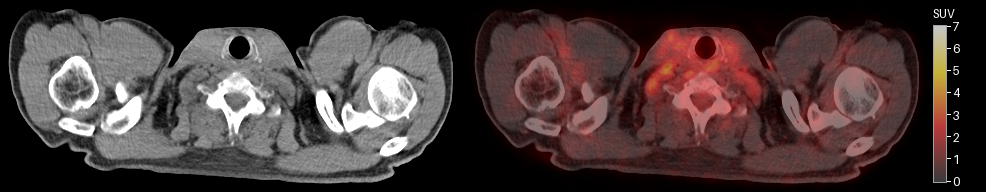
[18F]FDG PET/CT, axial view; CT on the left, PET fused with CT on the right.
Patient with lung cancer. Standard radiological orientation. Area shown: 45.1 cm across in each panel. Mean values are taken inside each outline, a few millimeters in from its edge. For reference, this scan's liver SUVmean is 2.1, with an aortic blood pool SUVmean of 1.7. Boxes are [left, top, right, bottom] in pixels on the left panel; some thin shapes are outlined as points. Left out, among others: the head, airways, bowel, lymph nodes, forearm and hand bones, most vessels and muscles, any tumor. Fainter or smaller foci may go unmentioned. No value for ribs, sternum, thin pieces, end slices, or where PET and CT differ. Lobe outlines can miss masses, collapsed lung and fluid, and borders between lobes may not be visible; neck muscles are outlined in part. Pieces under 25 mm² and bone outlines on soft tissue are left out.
Lower neck.
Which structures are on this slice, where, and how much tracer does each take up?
On this slice:
- Left deep back muscles (part): [242, 117, 271, 150]; SUVmean 0.8
- Right deep back muscles (part): [192, 110, 224, 141]; SUVmean 0.9
- Left clavicle: [315, 88, 343, 131]; SUVmean 0.7
- Right clavicle: [102, 95, 143, 132]; SUVmean 0.9
- Left humerus: [368, 67, 416, 120]; SUVmean 0.6
- Right humerus: [49, 56, 98, 114]; SUVmean 0.8
- Left scapula: [342, 104, 387, 132] and [380, 137, 406, 156]; SUVmean 1.0
- Right scapula: [59, 116, 93, 136] and [116, 82, 130, 107]; SUVmean 0.6
- Vertebrae (parts of two levels): outline 225,79 231,82 245,79 260,91 273,91 270,96 254,91 254,98 261,102 264,110 246,113 237,125 236,133 231,135 225,111 221,107 209,106 208,94 198,89 198,85 204,85 216,91 218,84 and [271, 107, 279, 113]; SUVmean 1.8
There is a focus of increased uptake in the lower neck, right of the midline, in front of the spine (peak SUV 3.9 in this picture), at [194, 62, 206, 75]. There is a focus of increased uptake in the lower neck, far right of the midline (peak SUV 3.3 in this picture), at [182, 78, 190, 90]. There is a focus of increased uptake in the lower neck, near the midline, in front of the spine (peak SUV 3.2 in this picture), at [239, 59, 251, 70].